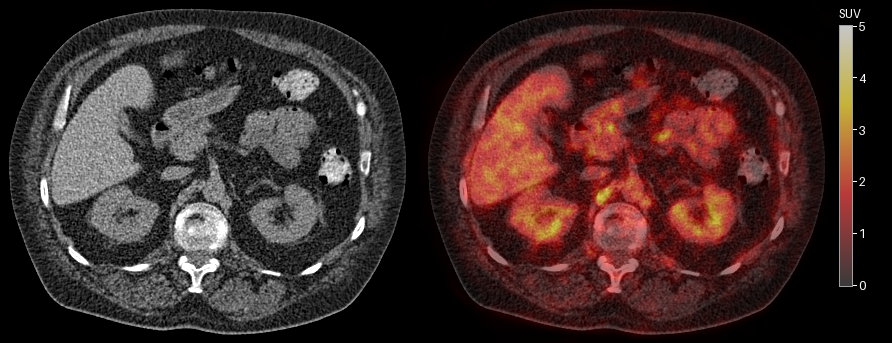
[18F]FDG PET/CT, axial slice; left: CT; right: fused PET/CT.
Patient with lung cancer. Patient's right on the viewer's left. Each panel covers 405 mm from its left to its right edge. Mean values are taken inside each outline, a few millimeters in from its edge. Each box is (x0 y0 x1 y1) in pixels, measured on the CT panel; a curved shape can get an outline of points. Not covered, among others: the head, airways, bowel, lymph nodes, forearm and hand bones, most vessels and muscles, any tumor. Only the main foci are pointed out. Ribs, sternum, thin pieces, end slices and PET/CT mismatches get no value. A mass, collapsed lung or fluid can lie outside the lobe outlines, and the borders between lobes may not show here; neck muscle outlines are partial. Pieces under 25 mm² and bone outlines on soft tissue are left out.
Abdomen.
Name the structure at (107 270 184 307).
Right paraspinal muscles, mean SUV 0.6.
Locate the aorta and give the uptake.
At (202 177 224 201); mean SUV 2.1.
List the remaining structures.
Portal or splenic vein: (196 136 206 147)
Left kidney: (249 185 320 242); mean SUV 2.3
Pancreas: (170 119 212 159); mean SUV 1.8
Vertebrae (parts of two levels): (175 203 226 247) and (178 256 186 264) and (210 259 218 266) and (182 263 215 292)
Liver: (52 65 152 204) and (164 59 175 64); mean SUV 2.0
Gallbladder: (118 111 129 135)
Stomach with its contents: (164 82 238 129); mean SUV 1.6; within 1 cm of its outline or inside it: SUV up to 4.0 here
Left ribs: (361 151 369 173) and (352 216 365 238) and (302 263 321 273) and (262 271 278 275)
Right ribs: (41 177 47 204) and (68 247 87 264) and (124 265 146 270)
Left paraspinal muscles: (205 270 278 315); mean SUV 0.6
Right kidney: (90 185 158 241); mean SUV 2.2
IVC: (162 166 189 179); mean SUV 1.4